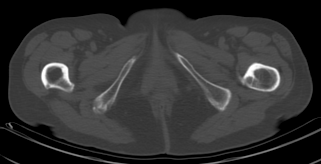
CT, axial slice, bone window.
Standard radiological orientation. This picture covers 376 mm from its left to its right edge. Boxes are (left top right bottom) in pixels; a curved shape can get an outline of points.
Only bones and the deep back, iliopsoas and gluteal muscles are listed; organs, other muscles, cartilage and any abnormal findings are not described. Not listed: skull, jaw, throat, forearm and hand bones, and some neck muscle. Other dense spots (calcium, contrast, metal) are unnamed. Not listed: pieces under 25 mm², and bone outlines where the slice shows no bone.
The slice passes through the pelvis.
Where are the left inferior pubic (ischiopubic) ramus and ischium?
Outline 174,53 184,57 206,80 230,91 230,100 224,110 217,109 208,100 203,89 176,59.
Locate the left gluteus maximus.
At (195 99 273 142).
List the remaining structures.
Right femur: (40 62 73 92)
Right inferior pubic (ischiopubic) ramus and ischium: outline 133,57 135,60 122,80 113,102 103,112 96,113 93,110 94,100 115,81 123,66
Right gluteus maximus: (48 101 130 141)
Left femur: (240 62 280 92)
Left iliopsoas: (239 52 252 65)